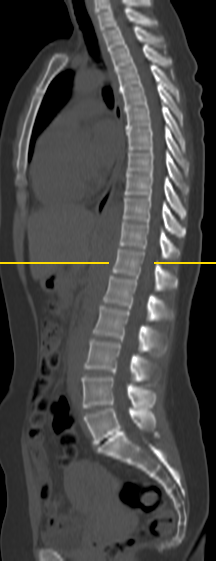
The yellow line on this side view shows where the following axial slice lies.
The slice is at T12.
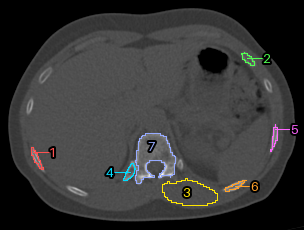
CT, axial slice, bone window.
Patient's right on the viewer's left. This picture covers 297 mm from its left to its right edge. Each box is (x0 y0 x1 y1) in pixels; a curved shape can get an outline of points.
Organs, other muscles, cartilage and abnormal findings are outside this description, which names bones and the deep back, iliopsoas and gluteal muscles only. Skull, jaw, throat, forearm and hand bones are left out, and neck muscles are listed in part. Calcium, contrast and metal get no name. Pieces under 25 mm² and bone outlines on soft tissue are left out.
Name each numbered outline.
1: right 10th rib
2: left 8th rib
3: left deep back muscles
4: right 12th rib
5: left 10th rib
6: left 11th rib
7: T12 vertebra
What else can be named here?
Left 9th rib: (264 78 271 91)
Left 12th rib: (177 159 183 169)
Right 8th rib: (39 67 52 82)
Right 9th rib: (27 98 32 112)
Right 11th rib: (65 186 86 196)
Right deep back muscles: (96 183 154 206)